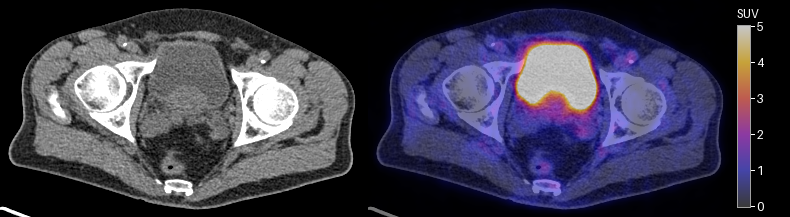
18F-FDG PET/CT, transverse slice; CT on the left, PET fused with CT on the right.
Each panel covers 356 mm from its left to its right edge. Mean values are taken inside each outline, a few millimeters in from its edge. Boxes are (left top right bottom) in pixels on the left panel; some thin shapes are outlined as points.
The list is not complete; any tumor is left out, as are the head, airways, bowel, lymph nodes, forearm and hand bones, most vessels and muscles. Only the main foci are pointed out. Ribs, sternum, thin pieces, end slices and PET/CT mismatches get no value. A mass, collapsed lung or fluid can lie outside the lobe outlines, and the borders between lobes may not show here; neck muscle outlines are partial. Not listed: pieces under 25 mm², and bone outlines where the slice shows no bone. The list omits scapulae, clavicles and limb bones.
Pelvis.
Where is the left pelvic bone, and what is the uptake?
At (231 69 290 146); mean SUV 0.8.
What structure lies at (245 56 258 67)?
Left iliac or femoral vein.
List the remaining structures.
Left gluteus medius: (304 90 338 142); mean SUV 0.7
Left iliac or femoral artery: (259 51 271 62)
Left gluteus maximus: (204 142 332 193); mean SUV 0.5
Sacrum: (165 179 192 195)
Right gluteus medius: (33 71 55 116); mean SUV 0.7
Left gluteus minimus: outline 313,79 318,86 314,118 300,133 293,133 309,104 310,82; mean SUV 0.7
Right iliopsoas muscle: (85 37 118 58); mean SUV 0.7
Left iliopsoas muscle: (262 54 298 76); mean SUV 0.7
Right pelvic bone: outline 153,59 152,71 139,79 130,105 130,141 91,115 94,110 110,107 119,100 122,82 114,71 117,64; mean SUV 0.9
Right gluteus maximus: outline 42,120 95,137 123,151 151,177 154,189 139,189 90,162 42,152 36,142 36,130; mean SUV 0.6
Right iliac or femoral vein: (127 42 138 52)
Right iliac or femoral artery: (116 36 126 45)
There is also increased uptake at (149 44 228 109) (peak above the display maximum of SUV 5).